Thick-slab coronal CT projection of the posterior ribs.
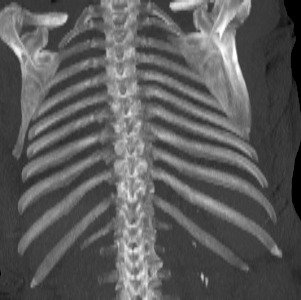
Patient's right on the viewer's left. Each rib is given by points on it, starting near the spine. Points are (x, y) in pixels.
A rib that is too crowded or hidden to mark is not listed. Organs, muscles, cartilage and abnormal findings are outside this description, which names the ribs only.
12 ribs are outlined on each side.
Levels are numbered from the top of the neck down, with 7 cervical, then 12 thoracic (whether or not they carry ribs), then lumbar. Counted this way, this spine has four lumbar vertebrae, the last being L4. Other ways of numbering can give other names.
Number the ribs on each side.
Right 1st rib: (91, 13)
Right 2nd rib: (91, 25) (71, 34)
Right 3rd rib: (92, 44) (71, 51)
Right 4th rib: (92, 62) (72, 70) (53, 83)
Right 5th rib: (93, 81) (74, 90) (54, 100)
Right 6th rib: (96, 98) (76, 106) (57, 116)
Right 7th rib: (98, 115) (79, 123) (59, 134)
Right 8th rib: (101, 135) (81, 144) (61, 154)
Right 9th rib: (103, 154) (83, 165) (62, 179)
Right 10th rib: (104, 176) (83, 188) (63, 206)
Right 11th rib: (104, 205) (84, 222) (64, 243)
Right 12th rib: (105, 229) (85, 242)
Left 1st rib: (150, 8) (170, 20)
Left 2nd rib: (150, 21) (171, 29)
Left 3rd rib: (150, 41) (171, 48)
Left 4th rib: (150, 57) (171, 65) (193, 75)
Left 5th rib: (151, 74) (173, 83) (195, 94)
Left 6th rib: (153, 90) (176, 102) (198, 111)
Left 7th rib: (156, 110) (178, 121) (200, 130)
Left 8th rib: (159, 132) (181, 143) (203, 149)
Left 9th rib: (161, 155) (183, 166) (204, 173)
Left 10th rib: (162, 174) (183, 189) (204, 200)
Left 11th rib: (162, 204) (184, 220) (205, 238)
Left 12th rib: (163, 224)